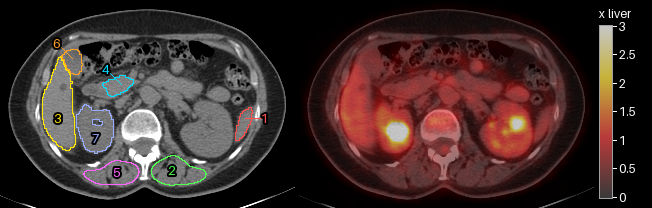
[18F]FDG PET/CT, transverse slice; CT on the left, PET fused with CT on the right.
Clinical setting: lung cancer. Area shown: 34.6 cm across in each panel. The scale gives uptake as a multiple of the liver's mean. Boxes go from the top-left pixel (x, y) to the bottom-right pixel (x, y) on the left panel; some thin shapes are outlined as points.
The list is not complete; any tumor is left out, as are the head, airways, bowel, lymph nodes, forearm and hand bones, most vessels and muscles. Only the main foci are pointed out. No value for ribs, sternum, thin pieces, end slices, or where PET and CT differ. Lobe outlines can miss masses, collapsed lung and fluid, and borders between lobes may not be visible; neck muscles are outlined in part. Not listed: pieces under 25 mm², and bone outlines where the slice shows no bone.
Abdomen.
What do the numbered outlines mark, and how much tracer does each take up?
1: spleen
2: left deep back muscles, mean uptake 0.3 times the liver's
3: liver, mean uptake on this slice 1.1 times the whole liver's mean
4: pancreas, mean uptake 0.7 times the liver's
5: right deep back muscles, mean uptake 0.4 times the liver's
6: gallbladder, mean uptake 0.6 times the liver's
7: right kidney, over 3 x liver, where the scale ends
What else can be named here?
Left kidney: (180, 101) to (232, 156); mean uptake 1.4 times the liver's
Aorta: (139, 86) to (159, 104); mean uptake 0.8 times the liver's
Inferior vena cava: (115, 96) to (127, 106)
Left psoas: (165, 125) to (169, 139)
Right psoas: (115, 130) to (120, 148)
Vertebrae (parts of two levels): (122, 110) to (160, 140) and (152, 145) to (159, 156) and (129, 149) to (134, 156) and (134, 153) to (155, 179); mean uptake 1.2 times the liver's
Right ribs: (36, 105) to (38, 120) and (50, 143) to (60, 155) and (88, 162) to (99, 166)
Left ribs: (256, 106) to (259, 119) and (229, 147) to (240, 158) and (193, 160) to (204, 163)
Increased uptake in or close to the left kidney lies at (211, 117) to (225, 130); peak over 3 x liver, where the scale ends. Increased uptake in or close to the right kidney lies at (86, 121) to (109, 142); peak over 3 x liver, where the scale ends.